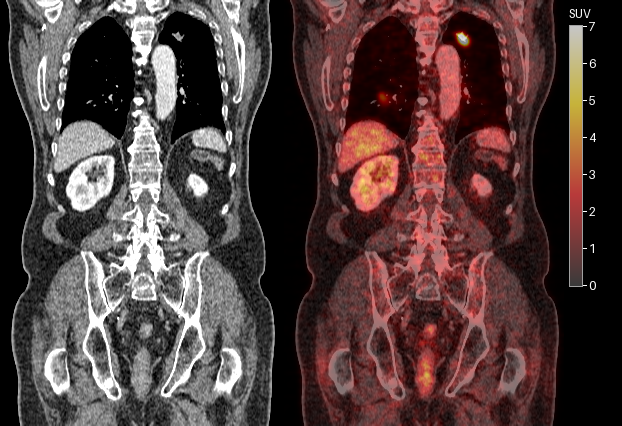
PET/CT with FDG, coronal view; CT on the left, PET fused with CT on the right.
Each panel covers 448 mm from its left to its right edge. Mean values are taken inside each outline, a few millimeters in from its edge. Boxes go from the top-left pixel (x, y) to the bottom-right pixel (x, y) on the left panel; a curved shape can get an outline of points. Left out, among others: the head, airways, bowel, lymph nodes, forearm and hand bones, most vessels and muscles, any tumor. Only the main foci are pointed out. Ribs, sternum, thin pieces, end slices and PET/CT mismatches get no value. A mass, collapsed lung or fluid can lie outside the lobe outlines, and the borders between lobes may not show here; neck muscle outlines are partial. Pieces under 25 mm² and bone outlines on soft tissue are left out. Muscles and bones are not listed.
The plane lies in the back part of the trunk.
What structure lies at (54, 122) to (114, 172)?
Liver, SUVmean 3.0.
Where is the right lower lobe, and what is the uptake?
At (61, 58) to (133, 138); SUVmean 0.5.
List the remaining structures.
Left lower lobe: (171, 53) to (224, 142); SUVmean 0.6
Right upper lobe: (70, 17) to (131, 74); SUVmean 0.6
Aorta: (152, 45) to (175, 121); SUVmean 2.0
Right kidney: (66, 154) to (114, 211); SUVmean 3.1
Spleen: (191, 129) to (226, 151); SUVmean 2.1
Left kidney: (186, 173) to (207, 196); SUVmean 2.0
Left upper lobe: (159, 13) to (215, 72); SUVmean 0.4
On PET there is increased uptake at (78, 188) to (82, 190), in or next to the right kidney (peak SUV 4.6 in this picture).
There is a focus of increased uptake in the left lung field, in or next to the left upper lobe (peak above SUV 7, the top of the scale), at (172, 32) to (184, 44).